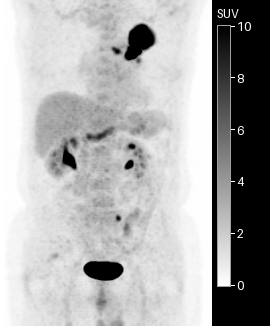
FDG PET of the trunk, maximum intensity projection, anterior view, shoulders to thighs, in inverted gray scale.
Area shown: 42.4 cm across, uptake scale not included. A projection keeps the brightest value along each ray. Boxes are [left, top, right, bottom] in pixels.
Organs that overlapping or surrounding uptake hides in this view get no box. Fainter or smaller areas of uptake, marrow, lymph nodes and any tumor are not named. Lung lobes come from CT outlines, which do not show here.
| Structure | Location | Uptake |
|---|---|---|
| liver | [33, 93, 129, 158] | around SUV 3.3 as projected |
| right kidney | [43, 134, 84, 183] | peak above the display maximum of SUV 10 |
| left kidney | [119, 137, 149, 185] | peak above the display maximum of SUV 10 |
| bladder | [82, 259, 123, 281] | peak above the display maximum of SUV 10 |
An area of increased uptake lies in the chest, left of the midline, covering [123, 22, 155, 63]; peak above the display maximum of SUV 10. There is a focus of increased uptake in the chest, left of the midline (peak above the display maximum of SUV 10), at [110, 46, 122, 56].
Further areas of uptake project over the abdomen or pelvis at [95, 287, 107, 309], [122, 222, 129, 234] and [114, 214, 121, 222]; brightest of these: peak above the display maximum of SUV 10.